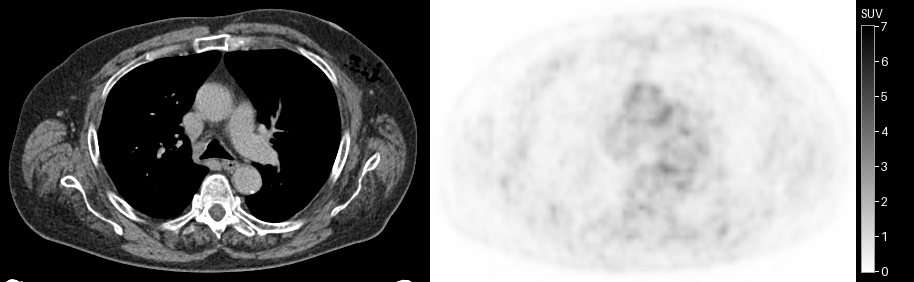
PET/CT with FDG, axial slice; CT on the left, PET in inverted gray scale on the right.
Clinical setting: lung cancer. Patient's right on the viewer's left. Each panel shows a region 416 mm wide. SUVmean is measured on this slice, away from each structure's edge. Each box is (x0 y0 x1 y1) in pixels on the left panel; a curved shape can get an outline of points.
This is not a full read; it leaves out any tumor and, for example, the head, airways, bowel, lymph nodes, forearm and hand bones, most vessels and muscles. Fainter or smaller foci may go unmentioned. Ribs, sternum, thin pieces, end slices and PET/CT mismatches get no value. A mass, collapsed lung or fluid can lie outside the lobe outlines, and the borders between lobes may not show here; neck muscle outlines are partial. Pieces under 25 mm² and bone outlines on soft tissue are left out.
Chest.
[{"structure": "left lower lobe", "location": "(246 158 332 222)", "uptake": "SUVmean 0.7"}, {"structure": "right lower lobe", "location": "(167 191 195 216)"}, {"structure": "left upper lobe", "location": "(226 51 340 161)", "uptake": "SUVmean 0.5"}, {"structure": "right upper lobe", "location": "(99 51 218 216)", "uptake": "SUVmean 0.5"}, {"structure": "aorta", "location": "(196 83 232 121) and (232 165 262 194)", "uptake": "SUVmean 1.8"}, {"structure": "pulmonary artery", "location": "(230 105 277 162)", "uptake": "SUVmean 1.5"}, {"structure": "left deep back muscles", "location": "(224 229 266 248)", "uptake": "SUVmean 1.1"}, {"structure": "right deep back muscles", "location": "(172 228 214 250)", "uptake": "SUVmean 1.1"}, {"structure": "left scapula", "location": "outline 375,154 378,154 379,160 374,168 366,171 361,177 357,194 343,208 332,214 336,207 346,203 357,190 363,168 366,162"}, {"structure": "right scapula", "location": "outline 66,176 72,176 77,180 89,206 100,216 117,224 121,233 118,233 110,222 97,216 88,208 79,189 62,184 61,180"}, {"structure": "sternum", "location": "(195 34 231 52)"}, {"structure": "vertebrae (parts of two levels)", "location": "(199 175 234 207) and outline 206,206 208,206 206,211 215,222 220,222 226,216 226,208 228,208 238,223 245,223 254,233 243,233 232,222 213,224 204,221 201,214 and (196 217 226 236) and (186 226 192 231)", "uptake": "SUVmean 1.3"}, {"structure": "right ribs", "location": "(102 63 140 96) and (89 126 98 165) and (109 194 143 221) and outline 195,196 198,196 200,202 198,213 175,230 165,228 166,223 184,216 191,210"}, {"structure": "left ribs", "location": "(300 49 337 84) and (332 134 348 181) and outline 234,206 266,223 300,224 291,230 260,233 238,216"}]